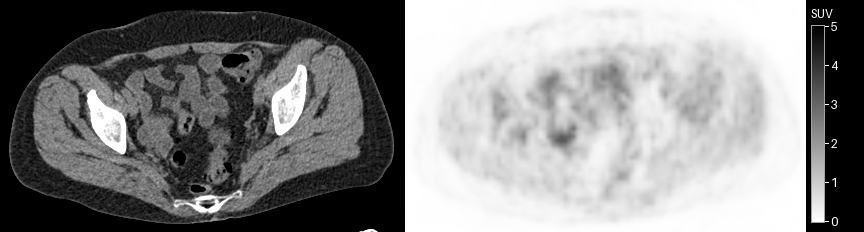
[18F]FDG PET/CT, axial slice; CT on the left, PET in inverted gray scale on the right.
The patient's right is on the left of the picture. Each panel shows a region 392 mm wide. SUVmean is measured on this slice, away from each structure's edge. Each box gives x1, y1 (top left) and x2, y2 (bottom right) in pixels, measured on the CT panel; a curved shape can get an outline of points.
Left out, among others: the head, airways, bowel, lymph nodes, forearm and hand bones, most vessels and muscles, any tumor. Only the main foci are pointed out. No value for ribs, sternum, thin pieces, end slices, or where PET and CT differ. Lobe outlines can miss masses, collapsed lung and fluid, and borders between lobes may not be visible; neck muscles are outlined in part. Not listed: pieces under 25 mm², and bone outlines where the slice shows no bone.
The slice passes through the pelvis.
[{"structure": "left external iliac artery", "location": "x1=256 y1=74 x2=263 y2=86"}, {"structure": "right external iliac artery", "location": "x1=121 y1=88 x2=131 y2=98"}, {"structure": "left external iliac vein", "location": "x1=253 y1=85 x2=263 y2=104"}, {"structure": "right external iliac vein", "location": "x1=127 y1=97 x2=137 y2=116"}, {"structure": "left gluteus maximus", "location": "outline 356,125 357,147 352,155 298,173 260,198 247,198 250,182 290,148", "uptake": "SUVmean about 0.8"}, {"structure": "right gluteus maximus", "location": "outline 44,148 141,174 151,180 174,209 165,209 138,196 67,175 42,156", "uptake": "SUVmean about 0.7"}, {"structure": "left gluteus medius", "location": "x1=298 y1=57 x2=358 y2=138", "uptake": "SUVmean about 1.0"}, {"structure": "right gluteus medius", "location": "x1=35 y1=91 x2=86 y2=153", "uptake": "SUVmean about 0.7"}, {"structure": "left gluteus minimus", "location": "x1=299 y1=59 x2=326 y2=126", "uptake": "SUVmean about 0.9"}, {"structure": "right gluteus minimus", "location": "outline 67,90 74,93 81,116 103,146 85,139 65,115 62,100", "uptake": "SUVmean about 0.7"}, {"structure": "left iliopsoas", "location": "x1=264 y1=42 x2=311 y2=95", "uptake": "SUVmean about 0.8"}, {"structure": "right iliopsoas", "location": "x1=78 y1=71 x2=126 y2=112", "uptake": "SUVmean about 0.8"}, {"structure": "left ilium and acetabulum", "location": "x1=272 y1=65 x2=306 y2=135", "uptake": "SUVmean about 1.4"}, {"structure": "right ilium and acetabulum", "location": "x1=87 y1=90 x2=124 y2=153", "uptake": "SUVmean about 1.4"}, {"structure": "sacrum", "location": "x1=175 y1=191 x2=240 y2=212", "uptake": "SUVmean about 0.6"}]